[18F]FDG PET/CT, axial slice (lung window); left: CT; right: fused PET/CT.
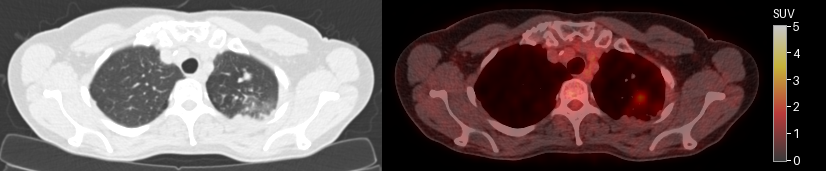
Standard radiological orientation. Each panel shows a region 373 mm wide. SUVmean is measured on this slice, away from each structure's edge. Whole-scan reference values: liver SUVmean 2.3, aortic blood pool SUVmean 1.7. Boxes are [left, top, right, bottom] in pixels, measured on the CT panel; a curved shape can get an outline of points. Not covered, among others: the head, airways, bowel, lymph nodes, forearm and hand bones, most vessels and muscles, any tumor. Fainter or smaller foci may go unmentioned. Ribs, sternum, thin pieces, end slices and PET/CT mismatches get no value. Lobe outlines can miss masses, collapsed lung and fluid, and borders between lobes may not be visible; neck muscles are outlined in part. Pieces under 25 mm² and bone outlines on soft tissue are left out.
The slice passes through the chest.
| Structure | Location | Uptake |
|---|---|---|
| left upper lobe | [206, 51, 277, 117] | SUVmean about 0.5, well below the liver |
| right upper lobe | [89, 46, 183, 127] | SUVmean about 0.5, well below the liver |
| left deep back muscles | [195, 117, 222, 139] | SUVmean about 0.7 |
| right deep back muscles | [157, 117, 187, 139] | SUVmean about 0.7 |
| left clavicle | [208, 28, 227, 47] | - |
| right clavicle | [156, 32, 172, 45] | - |
| left scapula | outline 324,91 334,92 338,97 326,101 306,127 304,134 310,143 307,147 300,147 292,133 285,133 265,148 274,133 307,119 | - |
| right scapula | outline 45,90 58,90 67,114 81,126 101,133 110,150 92,132 86,132 79,144 70,143 75,127 65,116 59,103 53,97 44,95 | - |
| sternum | [165, 21, 210, 41] | - |
| vertebra | outline 186,78 199,83 200,100 217,114 197,115 191,126 194,144 191,144 186,121 176,113 164,114 174,107 175,88 | SUVmean about 1.7 |
| right ribs | [134, 34, 148, 45] and [94, 49, 111, 70] and [81, 88, 90, 105] and [103, 120, 148, 134] | - |
| left ribs | [229, 40, 248, 53] and [275, 69, 287, 87] and [269, 104, 287, 122] | - |